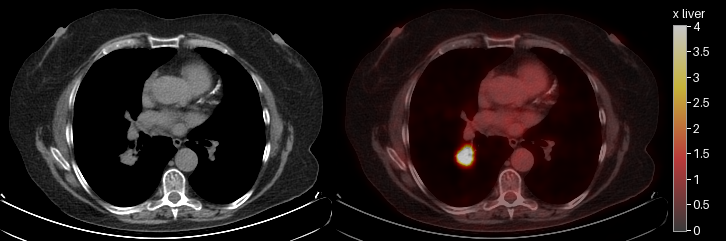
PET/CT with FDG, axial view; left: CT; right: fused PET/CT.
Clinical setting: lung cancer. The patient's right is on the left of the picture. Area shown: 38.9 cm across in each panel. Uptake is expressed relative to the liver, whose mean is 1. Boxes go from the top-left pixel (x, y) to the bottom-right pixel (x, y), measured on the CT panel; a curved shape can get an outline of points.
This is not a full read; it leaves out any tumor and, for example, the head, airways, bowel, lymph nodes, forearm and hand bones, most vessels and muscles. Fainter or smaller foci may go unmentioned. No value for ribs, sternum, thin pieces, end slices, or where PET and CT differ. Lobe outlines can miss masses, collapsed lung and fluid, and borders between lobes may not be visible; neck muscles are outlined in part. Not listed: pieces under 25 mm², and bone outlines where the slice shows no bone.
The slice passes through the chest.
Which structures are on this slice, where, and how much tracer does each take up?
Anatomy and uptake:
Left lower lobe: (186, 119) to (264, 202); mean uptake 0.2 times the liver's
Right lower lobe: (73, 132) to (175, 206); mean uptake 0.2 times the liver's
Right middle lobe: (73, 63) to (149, 137); mean uptake 0.2 times the liver's
Left upper lobe: (194, 47) to (262, 137); mean uptake 0.2 times the liver's
Right upper lobe: (96, 48) to (175, 70)
Left atrium: (160, 113) to (180, 129)
Right atrium: (143, 75) to (153, 94)
Aorta: (151, 77) to (184, 102) and (175, 147) to (198, 170); mean uptake 0.8 times the liver's
Junction of the right ventricular outflow tract and the main pulmonary artery: (182, 64) to (211, 94); mean uptake 0.8 times the liver's
Left deep back muscles: (179, 207) to (208, 219)
Right deep back muscles: (140, 207) to (170, 219)
Right scapula: (52, 148) to (69, 168)
Sternum: (149, 37) to (179, 47)
Vertebrae (parts of two levels): outline (172, 169) (182, 174) (184, 195) (187, 199) (197, 201) (201, 206) (199, 209) (186, 204) (163, 204) (148, 209) (152, 202) (164, 196) (163, 176) and (172, 208) to (176, 216); mean uptake 0.6 times the liver's
Right ribs: (69, 81) to (78, 106) and (66, 125) to (72, 145) and (73, 165) to (89, 193) and (107, 203) to (149, 213)
Left ribs: (252, 75) to (261, 92) and (263, 110) to (268, 124) and (262, 144) to (269, 162) and (227, 191) to (251, 208)
Focal uptake in the right lung field, in or next to the right lower lobe, at (119, 143) to (139, 167): peak above 4 times the liver's mean, the top of the scale.